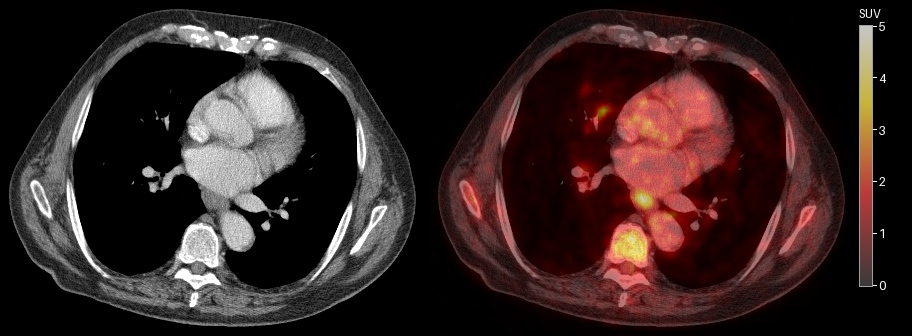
PET/CT with FDG, transverse slice; CT on the left, PET fused with CT on the right.
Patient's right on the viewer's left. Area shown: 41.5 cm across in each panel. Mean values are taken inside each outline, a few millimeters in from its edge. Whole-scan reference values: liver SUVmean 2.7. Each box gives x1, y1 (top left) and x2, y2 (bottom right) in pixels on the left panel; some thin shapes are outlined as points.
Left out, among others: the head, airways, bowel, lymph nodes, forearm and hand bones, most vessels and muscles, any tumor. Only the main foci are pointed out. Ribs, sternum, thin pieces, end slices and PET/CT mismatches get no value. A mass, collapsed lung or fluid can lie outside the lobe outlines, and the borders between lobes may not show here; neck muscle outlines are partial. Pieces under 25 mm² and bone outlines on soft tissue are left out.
Thoracic level.
On this slice:
Left lower lobe: x1=227 y1=177 x2=354 y2=287; SUVmean 0.5, well below the liver
Right lower lobe: x1=75 y1=134 x2=204 y2=273; SUVmean 0.4, well below the liver
Right middle lobe: x1=84 y1=44 x2=243 y2=152; SUVmean 0.5, well below the liver
Left upper lobe: x1=258 y1=62 x2=355 y2=193; SUVmean 0.4, well below the liver
Myocardium: x1=267 y1=122 x2=306 y2=164; SUVmean 1.3, below the liver
Left atrium: x1=189 y1=144 x2=261 y2=192; SUVmean 1.6, below the liver
Right atrium: x1=187 y1=90 x2=215 y2=130; SUVmean 1.6, below the liver
Right ventricle: x1=235 y1=73 x2=294 y2=124; SUVmean 1.5, below the liver
Aorta: x1=205 y1=99 x2=249 y2=136 and x1=222 y1=213 x2=254 y2=252; SUVmean 1.8, below the liver
Left deep back muscles: x1=201 y1=287 x2=243 y2=307; SUVmean 0.8
Right deep back muscles: x1=145 y1=282 x2=189 y2=301; SUVmean 0.7
Left scapula: outline 378,206 385,206 382,216 369,231 360,247 352,252 356,242 367,228 373,210
Right scapula: x1=31 y1=181 x2=50 y2=216; SUVmean 1.8
Sternum: x1=219 y1=37 x2=246 y2=52
Vertebrae (parts of two levels): x1=179 y1=225 x2=217 y2=267 and x1=175 y1=270 x2=220 y2=287 and x1=190 y1=291 x2=197 y2=306; SUVmean 3.1
Right ribs: outline 90,93 91,103 87,108 80,136 77,143 72,146 73,133 78,124 85,99 and outline 67,185 72,188 87,253 92,263 107,274 107,277 88,261 76,238 68,209
Left ribs: x1=321 y1=68 x2=338 y2=87 and x1=356 y1=124 x2=365 y2=170 and outline 350,205 349,220 337,247 325,266 310,280 326,260 327,251 335,237 339,222
There is a focus of increased uptake in the chest, near the midline, next to the left atrium (peak SUV 4.7 in this picture), at x1=208 y1=194 x2=220 y2=204.